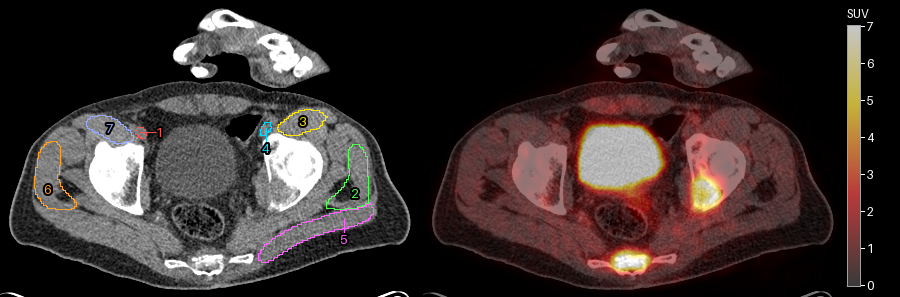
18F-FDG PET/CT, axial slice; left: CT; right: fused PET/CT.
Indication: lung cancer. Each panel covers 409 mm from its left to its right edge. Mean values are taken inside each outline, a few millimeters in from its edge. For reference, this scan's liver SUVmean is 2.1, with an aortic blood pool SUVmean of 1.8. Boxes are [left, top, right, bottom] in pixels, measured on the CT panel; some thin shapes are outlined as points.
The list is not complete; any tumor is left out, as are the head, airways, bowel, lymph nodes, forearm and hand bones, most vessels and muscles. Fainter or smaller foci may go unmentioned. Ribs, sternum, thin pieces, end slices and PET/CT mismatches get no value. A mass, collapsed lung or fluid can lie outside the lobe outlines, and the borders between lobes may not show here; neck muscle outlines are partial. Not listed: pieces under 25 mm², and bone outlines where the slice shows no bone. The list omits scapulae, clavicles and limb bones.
The slice passes through the pelvis.
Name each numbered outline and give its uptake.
1: right iliac vein
2: left gluteus medius, SUVmean 0.6
3: left iliopsoas, SUVmean 0.8
4: left iliac vein
5: left gluteus maximus, SUVmean 0.7
6: right gluteus medius, SUVmean 0.8
7: right iliopsoas, SUVmean 0.7
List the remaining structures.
Left iliac artery: [269, 116, 277, 125]
Right iliac artery: [129, 124, 136, 131]
Right gluteus maximus: outline 46,209 85,213 145,236 156,247 163,268 152,268 119,249 64,231 47,218; SUVmean 0.8
Left gluteus minimus: outline 334,136 339,136 342,141 342,175 325,197 303,206 328,174; SUVmean 0.6
Right gluteus minimus: outline 74,141 79,144 80,168 105,203 84,194 67,177 66,153; SUVmean 0.7
Left hip bone: [263, 133, 320, 211]; SUVmean 1.4 away from the focus
Right hip bone: [90, 141, 143, 214]; SUVmean 0.9
Sacrum: [166, 255, 223, 275] and [229, 253, 253, 262]; no mean, as the focus overlaps it
A focus of increased uptake lies at the edge of the sacrum, at [188, 251, 227, 270]; peak above SUV 7, the top of the scale. A focus of increased uptake lies in the left hip bone, at [269, 174, 298, 210]; peak above SUV 7, the top of the scale.
There is increased uptake at [155, 124, 240, 189] (peak above SUV 7, the top of the scale).